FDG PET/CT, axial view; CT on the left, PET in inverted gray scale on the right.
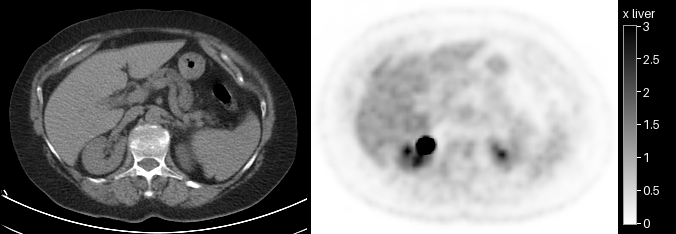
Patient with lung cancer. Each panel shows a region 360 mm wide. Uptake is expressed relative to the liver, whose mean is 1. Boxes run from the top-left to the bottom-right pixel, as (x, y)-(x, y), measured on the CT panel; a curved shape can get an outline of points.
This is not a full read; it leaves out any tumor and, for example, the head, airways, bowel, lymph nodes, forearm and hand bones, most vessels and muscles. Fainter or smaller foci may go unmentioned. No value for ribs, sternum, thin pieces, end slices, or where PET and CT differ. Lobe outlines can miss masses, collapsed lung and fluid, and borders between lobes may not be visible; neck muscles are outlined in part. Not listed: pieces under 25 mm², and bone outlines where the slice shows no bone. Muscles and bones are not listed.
Abdominal level.
| Structure | Location | Uptake |
|---|---|---|
| left adrenal gland | (172, 120)-(185, 128) | - |
| left kidney | (177, 147)-(188, 167) | - |
| right kidney | (82, 137)-(124, 174) | mean uptake 2.2 times the liver's |
| liver | (44, 41)-(184, 165) | mean uptake on this slice 1.0 times the whole liver's mean |
| pancreas | (144, 68)-(193, 110) and (194, 111)-(208, 121) | mean uptake 0.6 times the liver's |
| spleen | (191, 113)-(259, 181) | mean uptake 0.7 times the liver's |
| stomach | (178, 52)-(204, 80) | mean uptake 0.7 times the liver's |
| aorta | (145, 106)-(161, 123) | mean uptake 0.9 times the liver's |
| inferior vena cava | (125, 106)-(142, 121) | - |
| portal and splenic vein | outline (162, 79) (165, 79) (174, 88) (177, 109) (182, 114) (197, 114) (197, 117) (185, 122) (179, 115) (172, 112) (168, 103) (168, 92) (171, 87) (168, 85) (157, 87) (157, 83) and (118, 88)-(147, 103) | - |
On PET there is increased uptake at (186, 150)-(194, 158), in or next to the left kidney (peak uptake 2.8 times the liver's mean). Increased uptake in or close to the right kidney lies at (92, 135)-(124, 166); peak above 3 times the liver's mean, the top of the scale.